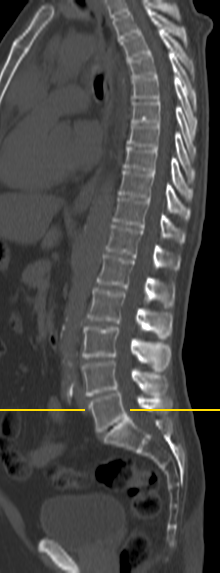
Sagittal CT along the spine; the yellow line, broken over the vertebra, marks the level of the next picture.
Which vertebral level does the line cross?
The line crosses the L5 vertebral body.
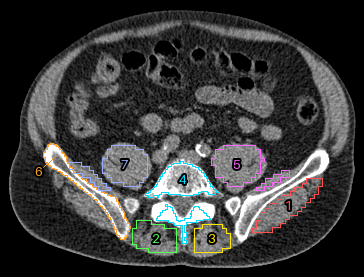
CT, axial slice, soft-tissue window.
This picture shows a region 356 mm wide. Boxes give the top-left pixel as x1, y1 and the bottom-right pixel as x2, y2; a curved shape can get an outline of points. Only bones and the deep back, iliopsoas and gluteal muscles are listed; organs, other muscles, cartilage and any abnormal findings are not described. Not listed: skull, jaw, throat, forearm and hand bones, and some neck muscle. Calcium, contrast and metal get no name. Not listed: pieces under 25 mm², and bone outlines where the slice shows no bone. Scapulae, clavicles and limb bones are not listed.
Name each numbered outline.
1: left gluteus medius
2: right deep back muscles
3: left deep back muscles
4: L5 vertebra
5: left psoas and iliacus
6: right hip bone
7: right psoas and iliacus
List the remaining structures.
Left hip bone: outline 319,147 327,153 327,165 323,171 268,202 250,224 246,239 239,242 234,226 248,196 259,195 286,183
Sacrum: x1=225 y1=196 x2=239 y2=214 and x1=125 y1=198 x2=139 y2=212
Right gluteus medius: outline 48,174 60,174 69,187 77,187 93,207 106,216 106,227 94,227 85,215 73,211 61,198 61,191 48,182